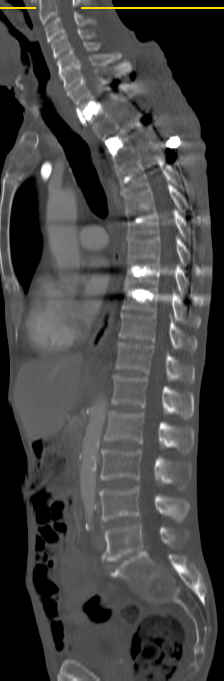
Sagittal CT along the spine; the yellow line, broken over the vertebra, marks the level of the next picture.
The slice is at C2.
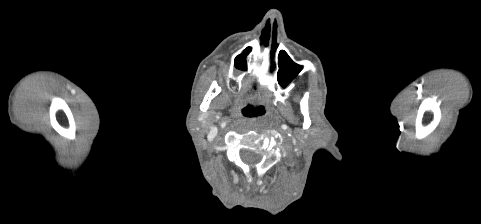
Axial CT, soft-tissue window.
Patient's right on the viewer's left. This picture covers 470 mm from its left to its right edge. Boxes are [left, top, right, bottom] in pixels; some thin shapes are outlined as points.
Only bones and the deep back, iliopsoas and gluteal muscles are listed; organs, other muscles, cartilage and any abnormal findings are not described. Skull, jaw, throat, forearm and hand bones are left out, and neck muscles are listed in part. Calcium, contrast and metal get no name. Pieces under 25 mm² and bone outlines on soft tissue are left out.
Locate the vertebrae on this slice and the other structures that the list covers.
| Structure | Location |
|---|---|
| C2 | [225, 131, 279, 180] |
| left humerus | [415, 97, 440, 139] |
| right humerus | [50, 98, 75, 139] |